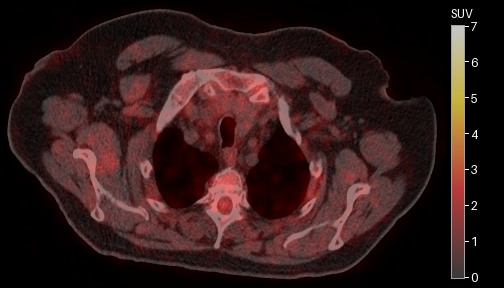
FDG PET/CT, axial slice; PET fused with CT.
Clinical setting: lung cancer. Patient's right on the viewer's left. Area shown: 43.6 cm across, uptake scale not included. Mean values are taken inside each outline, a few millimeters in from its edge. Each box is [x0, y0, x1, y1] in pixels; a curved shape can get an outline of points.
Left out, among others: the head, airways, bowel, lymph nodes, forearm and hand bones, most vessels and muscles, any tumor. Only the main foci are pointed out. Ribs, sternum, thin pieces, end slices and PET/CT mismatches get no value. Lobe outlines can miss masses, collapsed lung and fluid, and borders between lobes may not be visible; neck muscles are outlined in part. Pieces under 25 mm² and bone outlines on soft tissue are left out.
Lower neck and top of the chest.
Anatomy and uptake:
Left upper lobe: [248, 131, 307, 217]; SUVmean 0.5
Right upper lobe: [155, 130, 214, 206]; SUVmean 0.5
Left thyroid lobe: [231, 98, 256, 136]; SUVmean 1.3
Right thyroid lobe: [212, 98, 230, 116]
Left deep back muscles: [226, 221, 256, 246]; SUVmean 0.9
Right deep back muscles: [181, 215, 216, 243]; SUVmean 0.9
Left clavicle: [250, 87, 271, 102]; SUVmean 1.9
Right clavicle: [202, 83, 214, 94]
Left scapula: outline 357,182 368,184 369,190 354,200 340,231 340,246 329,248 336,230 327,223 288,241 293,234 314,224 336,219 345,210 349,187; SUVmean 1.1
Right scapula: outline 78,148 94,153 96,177 110,194 116,199 121,196 132,208 144,209 147,220 136,211 114,205 105,196 100,200 103,218 98,220 92,216 97,200 86,163 73,156; SUVmean 1.2
Sternum: [205, 68, 265, 91]
Vertebrae (parts of two levels): [212, 167, 242, 190] and outline 217,193 225,193 216,201 217,211 221,215 228,215 234,207 230,195 237,196 237,204 243,215 223,227 219,246 215,247 218,227 206,208 215,200; SUVmean 2.1
Right ribs: outline 188,73 193,73 193,77 188,79 185,90 194,90 193,94 158,132 158,118 167,98 and [141, 161, 151, 178] and [199, 190, 211, 201] and [147, 199, 168, 211]
Left ribs: outline 281,98 287,104 288,121 295,122 300,144 288,136 281,123 280,104 278,103 and [309, 162, 320, 177] and [242, 194, 248, 207] and [300, 199, 314, 217]